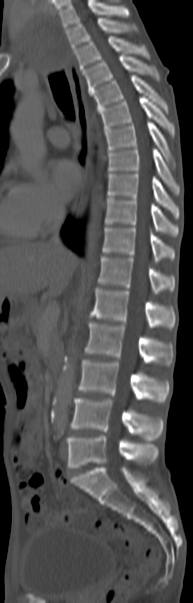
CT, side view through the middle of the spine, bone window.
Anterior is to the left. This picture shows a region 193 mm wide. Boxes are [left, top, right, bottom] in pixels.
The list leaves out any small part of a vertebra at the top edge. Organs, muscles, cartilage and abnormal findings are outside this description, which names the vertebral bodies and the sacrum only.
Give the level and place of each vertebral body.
T1: [60, 8, 77, 23]. T2: [67, 27, 88, 44]. T3 at [77, 45, 98, 64]. The T4 vertebra is at [84, 64, 110, 87]. T5 at [93, 83, 121, 104]. The T6 vertebra is at [100, 105, 130, 125]. T7: [106, 128, 135, 149]. T8: [109, 150, 138, 170]. T9: [108, 176, 137, 196]. The T10 vertebra is at [106, 201, 135, 221]. The T11 vertebra is at [103, 228, 134, 251]. T12: [99, 258, 132, 284]. The L1 vertebra is at [93, 291, 128, 320]. L2: [86, 324, 122, 355]. The L3 vertebra is at [81, 360, 118, 392]. The L4 vertebra is at [72, 399, 111, 428]. The L5 vertebra is at [67, 438, 105, 467]. Sacrum and coccyx: [70, 465, 182, 587].